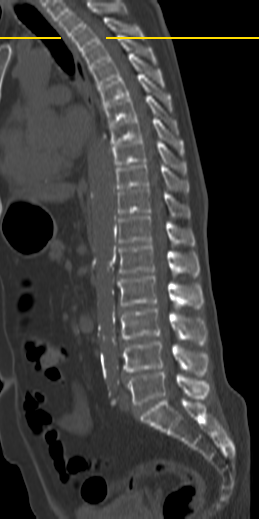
The yellow line on this side view shows where the following axial slice lies.
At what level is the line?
The line crosses the T3 vertebral body.
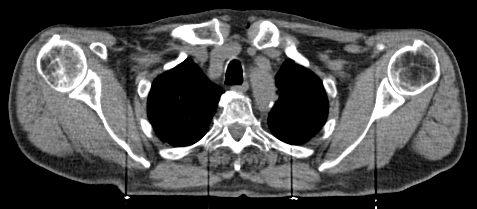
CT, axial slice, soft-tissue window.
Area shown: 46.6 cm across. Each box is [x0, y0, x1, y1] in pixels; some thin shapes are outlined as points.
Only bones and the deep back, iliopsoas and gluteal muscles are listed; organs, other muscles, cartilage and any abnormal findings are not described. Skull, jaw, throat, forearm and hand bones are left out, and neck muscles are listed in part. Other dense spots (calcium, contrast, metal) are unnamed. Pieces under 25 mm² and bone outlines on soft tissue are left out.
The part of T2 is at [223, 91, 234, 96]. The T3 vertebra is at [218, 96, 254, 124] and [235, 161, 239, 169]. Part of T4 at [208, 128, 268, 152]. The left 1st rib is at [286, 47, 308, 66]. Left 2nd rib: [323, 81, 336, 96]. Left 3rd rib: [323, 121, 334, 138]. Left 4th rib at outline 256,122 264,132 279,141 311,152 308,155 297,156 278,149 257,133 254,126. Right 1st rib: [164, 54, 185, 69]. Right 2nd rib at [138, 81, 150, 96]. Right 3rd rib: [141, 119, 151, 136]. Right 4th rib: outline 215,121 220,125 219,130 205,144 200,144 179,158 161,155 161,150 190,147 195,144 212,129. Left clavicle: [254, 21, 282, 48]. Right clavicle at [171, 20, 222, 44]. Left humerus at [387, 40, 439, 96]. The right humerus is at [37, 35, 87, 91]. Left scapula: outline 384,77 403,96 403,102 385,118 373,121 348,153 335,165 322,170 320,167 324,162 337,158 365,129 375,104 376,91. The right scapula is at outline 88,68 100,72 100,104 108,125 135,155 148,161 146,167 111,136 93,109 69,95 85,77 and [90, 43, 106, 59]. The left deep back muscles are at [243, 148, 274, 170]. Right deep back muscles at [200, 148, 231, 172].